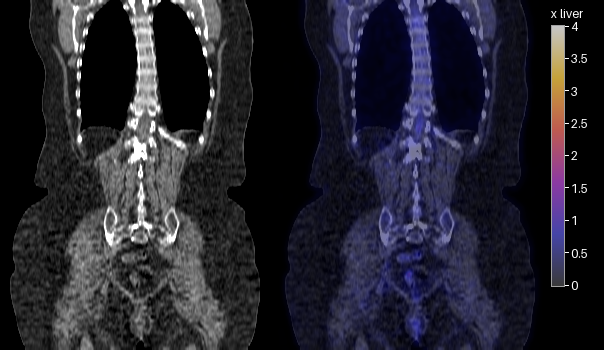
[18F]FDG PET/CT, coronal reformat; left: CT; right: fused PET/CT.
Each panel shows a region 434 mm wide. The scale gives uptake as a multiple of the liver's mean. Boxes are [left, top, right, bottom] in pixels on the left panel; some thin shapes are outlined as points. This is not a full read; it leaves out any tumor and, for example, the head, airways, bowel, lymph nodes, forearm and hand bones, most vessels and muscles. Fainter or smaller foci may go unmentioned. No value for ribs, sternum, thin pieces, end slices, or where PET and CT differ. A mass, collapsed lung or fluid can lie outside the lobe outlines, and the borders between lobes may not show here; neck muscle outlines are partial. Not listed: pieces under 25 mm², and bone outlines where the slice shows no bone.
The plane lies in the back part of the trunk.
| Structure | Location | Uptake |
|---|---|---|
| left lower lobe | [155, 16, 208, 130] | mean uptake 0.2 times the liver's |
| right lower lobe | [81, 34, 134, 127] | mean uptake 0.2 times the liver's |
| left upper lobe | outline 163,0 167,0 172,6 178,6 184,12 194,33 185,24 171,21 170,18 165,18 164,15 155,15 157,6 | - |
| right upper lobe | [85, 0, 131, 52] | mean uptake 0.2 times the liver's |
| left deep back muscles | [145, 147, 181, 221] | mean uptake 0.3 times the liver's |
| right deep back muscles | [103, 162, 137, 224] | mean uptake 0.3 times the liver's |
| left gluteus maximus | [171, 216, 222, 343] | mean uptake 0.3 times the liver's |
| right gluteus maximus | [54, 209, 105, 340] | mean uptake 0.3 times the liver's |
| left ilium | [165, 206, 178, 243] | mean uptake 0.4 times the liver's |
| right ilium | [104, 206, 116, 243] | mean uptake 0.5 times the liver's |
| sacrum | [111, 216, 168, 246] | mean uptake 0.3 times the liver's |
| left scapula | outline 195,0 202,0 203,15 206,22 207,31 206,40 206,37 204,36 204,19 201,15 200,6 197,2 195,2 | - |
| right scapula | outline 73,6 87,6 87,8 79,8 74,19 74,36 75,40 77,41 77,49 75,49 73,40 | - |
| vertebrae (parts of 15 levels) | [129, 0, 134, 2] and [144, 0, 148, 11] and [130, 3, 134, 15] and [134, 16, 150, 33] and [135, 31, 151, 46] and [137, 44, 154, 58] and [138, 59, 155, 71] and [137, 72, 156, 86] and [135, 87, 156, 102] and [133, 100, 156, 115] and [133, 119, 137, 127] and [150, 122, 154, 130] and [125, 134, 146, 158] and [149, 137, 156, 146] and [128, 153, 132, 161] and [138, 166, 142, 177] and [138, 181, 143, 196] and [138, 197, 143, 208] and [139, 206, 143, 208] | mean uptake 0.6 times the liver's |
| right ribs | [125, 3, 127, 8] and [87, 12, 92, 21] and [83, 28, 87, 36] and [80, 44, 84, 52] and [78, 59, 80, 68] and [77, 72, 80, 80] and [76, 87, 79, 99] and [77, 109, 80, 118] and [78, 134, 80, 143] | - |
| left ribs | [152, 0, 159, 5] and [171, 0, 183, 2] and [149, 12, 152, 21] and [188, 12, 193, 18] and [196, 28, 200, 33] and [203, 47, 206, 55] and [208, 69, 211, 77] and [210, 87, 214, 99] and [207, 109, 210, 118] and [159, 128, 167, 136] and [200, 134, 203, 143] and [174, 141, 184, 149] | - |